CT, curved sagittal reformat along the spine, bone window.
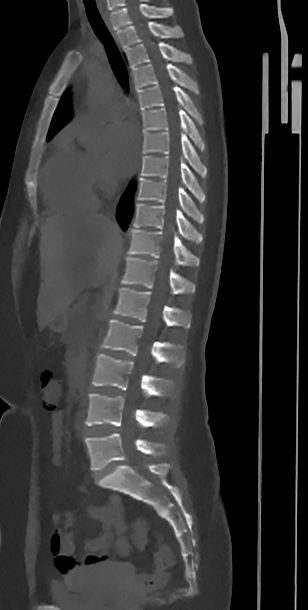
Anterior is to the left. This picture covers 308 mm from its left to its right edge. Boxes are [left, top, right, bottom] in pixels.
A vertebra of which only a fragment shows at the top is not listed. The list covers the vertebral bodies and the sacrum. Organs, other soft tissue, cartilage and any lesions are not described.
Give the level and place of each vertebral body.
Vertebral bodies, top to bottom:
- T1: [110, 8, 128, 24]
- T2: [118, 26, 137, 44]
- T3: [127, 45, 148, 63]
- T4: [133, 64, 154, 84]
- T5: [139, 86, 162, 105]
- T6: [142, 108, 167, 127]
- T7: [144, 130, 168, 151]
- T8: [142, 154, 168, 175]
- T9: [139, 178, 167, 199]
- T10: [135, 202, 164, 225]
- T11: [130, 228, 159, 254]
- T12: [124, 256, 156, 285]
- L1: [116, 286, 149, 317]
- L2: [105, 320, 141, 351]
- L3: [94, 353, 132, 387]
- L4: [88, 394, 123, 423]
- L5: [87, 432, 123, 469]
- Sacrum and coccyx: [97, 464, 197, 595]